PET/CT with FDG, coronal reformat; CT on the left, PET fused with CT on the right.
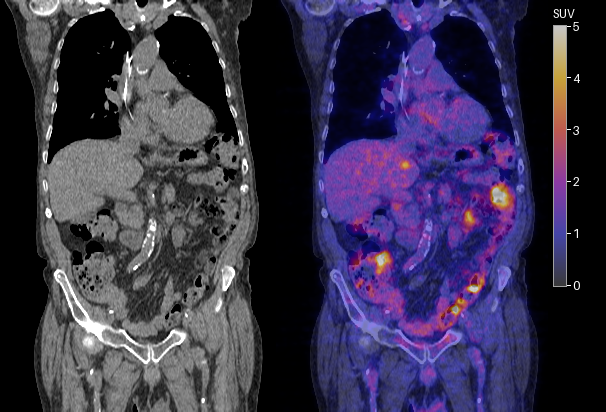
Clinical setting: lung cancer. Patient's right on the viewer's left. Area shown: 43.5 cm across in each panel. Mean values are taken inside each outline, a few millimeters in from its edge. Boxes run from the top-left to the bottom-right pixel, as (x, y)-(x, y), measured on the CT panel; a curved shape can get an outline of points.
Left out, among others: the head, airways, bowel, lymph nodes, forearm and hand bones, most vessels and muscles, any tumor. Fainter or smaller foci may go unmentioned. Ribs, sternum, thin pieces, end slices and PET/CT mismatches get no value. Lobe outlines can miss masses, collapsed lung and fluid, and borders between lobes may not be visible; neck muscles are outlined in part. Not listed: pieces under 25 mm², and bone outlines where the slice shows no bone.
The plane lies in the middle of the trunk.
On this slice:
- Gallbladder: (71, 212)-(91, 222)
- Liver: (48, 139)-(141, 222); mean SUV 1.7
- Lower lobe of the right lung: (83, 127)-(119, 138) and (48, 150)-(54, 156)
- Middle lobe of the right lung: (48, 94)-(117, 151); mean SUV 0.3
- Upper lobe of the left lung: (156, 17)-(237, 139); mean SUV 0.3
- Upper lobe of the right lung: (57, 9)-(129, 100); mean SUV 0.3
- Pancreas: (120, 204)-(141, 226) and (163, 184)-(174, 201); mean SUV 1.4
- Stomach with its contents: (161, 148)-(207, 166); mean SUV 1.1
- Left lobe of the thyroid: (139, 4)-(153, 20); mean SUV 1.3
- Right lobe of the thyroid: (128, 0)-(138, 21); mean SUV 1.2
- Heart muscle: outline (180, 96) (195, 96) (207, 105) (213, 123) (209, 129) (209, 134) (205, 138) (192, 143) (180, 143) (179, 141) (171, 141) (165, 138) (163, 131) (175, 137) (195, 137) (203, 130) (206, 123) (203, 110) (195, 102) (175, 104) (175, 101); mean SUV 1.1
- Left atrium: (139, 105)-(146, 113) and (160, 122)-(162, 128)
- Right atrium: (121, 116)-(149, 141); mean SUV 1.2
- Left ventricle: (160, 103)-(205, 136); mean SUV 1.3
- Aorta: (134, 39)-(157, 68) and (140, 213)-(155, 257) and (139, 90)-(155, 104); mean SUV 1.2
- Left iliac or femoral artery: (185, 309)-(190, 317)
- Right common iliac artery: (127, 255)-(143, 271); mean SUV 1.5
- Right iliac artery: (109, 307)-(113, 312)
- Left external iliac or femoral vein: (182, 316)-(188, 329)
- Right external iliac or femoral vein: (107, 313)-(113, 323)
- IVC: (118, 133)-(139, 160); mean SUV 1.3
- Portal or splenic vein: (95, 185)-(135, 199) and (161, 197)-(164, 201); mean SUV 1.6
- Pulmonary artery: (133, 62)-(174, 89); mean SUV 1.3
- Right gluteus medius: (44, 318)-(52, 342); mean SUV 0.6
- Right gluteus minimus: (57, 288)-(66, 336); mean SUV 0.6
- Left iliopsoas muscle: (191, 279)-(223, 353); mean SUV 0.9
- Right iliopsoas muscle: (76, 294)-(105, 321) and (76, 352)-(91, 370); mean SUV 0.9
- Left pubis: (151, 330)-(186, 364); mean SUV 1.6
- Left iliac bone: (222, 264)-(234, 291) and (215, 298)-(221, 312); mean SUV 1.2
- Right iliac bone, acetabulum and pubis: outline (57, 268) (63, 270) (77, 301) (92, 320) (100, 324) (108, 324) (114, 330) (120, 328) (135, 343) (148, 346) (149, 359) (146, 364) (128, 351) (124, 345) (114, 347) (113, 345) (103, 344) (96, 334) (90, 330) (88, 332) (79, 325) (72, 315) (63, 288) (53, 274); mean SUV 1.1
- Left clavicle: (163, 0)-(174, 6)
- Right femur: (82, 333)-(94, 347)
- Right humerus: (30, 0)-(58, 14); mean SUV 0.5
- Right ribs: (89, 7)-(103, 14) and (67, 19)-(76, 25) and (58, 39)-(63, 50) and (54, 60)-(59, 68) and (53, 82)-(57, 93) and (51, 103)-(56, 113) and (46, 125)-(52, 139) and (43, 152)-(47, 162) and (43, 180)-(47, 190) and (46, 208)-(50, 216)
- Left ribs: (174, 11)-(188, 16) and (201, 22)-(207, 31) and (212, 41)-(218, 51) and (219, 58)-(223, 66) and (226, 84)-(229, 96) and (229, 105)-(236, 117) and (238, 131)-(242, 145) and (243, 159)-(246, 171) and (240, 184)-(247, 190)
A focus of increased uptake lies in the chest, left of the midline, at (212, 135)-(215, 138); SUV up to 2.7 here.
There is increased uptake outside the named organs at (215, 187)-(230, 205), (100, 253)-(110, 265), (192, 285)-(201, 291), (175, 305)-(182, 314) and (191, 212)-(195, 220) (brightest of these: peak above the display maximum of SUV 5). Uptake is also increased at (128, 163)-(130, 166) (SUV up to 4.1 here).